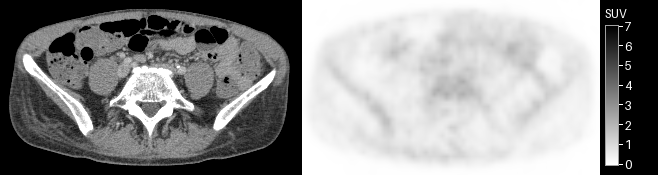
18F-FDG PET/CT, transverse slice; left: CT; right: PET, darker meaning more uptake.
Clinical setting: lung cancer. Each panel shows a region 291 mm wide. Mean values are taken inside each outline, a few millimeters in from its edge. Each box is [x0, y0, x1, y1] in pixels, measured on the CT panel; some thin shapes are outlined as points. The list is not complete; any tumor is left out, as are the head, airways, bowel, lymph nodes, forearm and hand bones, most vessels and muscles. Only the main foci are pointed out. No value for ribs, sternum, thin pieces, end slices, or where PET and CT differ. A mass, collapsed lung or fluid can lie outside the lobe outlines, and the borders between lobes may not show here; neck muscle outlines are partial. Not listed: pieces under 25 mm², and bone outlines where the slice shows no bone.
Level of the iliac crests.
Left iliac artery at [177, 66, 185, 73]. Right iliac artery at [123, 57, 131, 64]. Left iliac vein at [155, 63, 176, 75]. Right iliac vein: [118, 63, 130, 76]. Left paraspinal muscles, [155, 122, 210, 155], mean SUV 0.5. Right paraspinal muscles, [92, 116, 145, 153], mean SUV 0.6. Right gluteus medius: [41, 85, 71, 115]. Left psoas muscle, [185, 63, 211, 96], mean SUV 0.6. The right psoas muscle is at [88, 57, 119, 93], mean SUV 0.6. The right iliacus muscle is at [72, 93, 80, 99]. Left iliac bone outline 274,68 276,72 267,87 249,98 224,127 215,130 212,126 217,114: mean SUV 1.3. Right iliac bone outline 24,53 30,54 37,67 55,85 82,105 93,129 85,135 81,132 71,108 45,82 26,70: mean SUV 1.5. Vertebra, [109, 66, 193, 135], mean SUV 1.7.